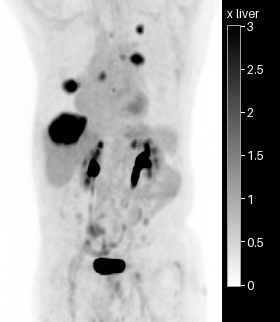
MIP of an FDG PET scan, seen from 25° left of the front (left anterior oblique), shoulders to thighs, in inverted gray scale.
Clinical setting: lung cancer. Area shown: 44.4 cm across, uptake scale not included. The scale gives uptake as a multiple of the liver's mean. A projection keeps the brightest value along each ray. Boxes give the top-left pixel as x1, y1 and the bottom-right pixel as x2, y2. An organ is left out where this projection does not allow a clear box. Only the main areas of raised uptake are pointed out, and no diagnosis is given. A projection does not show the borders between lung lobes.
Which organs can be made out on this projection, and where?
Visible uptake, head to foot:
- Spleen: x1=142 y1=124 x2=178 y2=157; projected value about 0.8 x the liver's mean
- Left kidney: x1=128 y1=134 x2=166 y2=187; peak over 3 x liver, where the scale ends
- Right kidney: x1=76 y1=139 x2=106 y2=192; peak over 3 x liver, where the scale ends
- Urinary bladder: x1=91 y1=254 x2=127 y2=280; peak over 3 x liver, where the scale ends
Focal uptake in the right lung field, in or next to the right middle lobe, at x1=61 y1=79 x2=81 y2=92: peak over 3 x liver, where the scale ends. An area of increased uptake lies in the lower chest or upper abdomen, right of the midline, covering x1=47 y1=111 x2=88 y2=145; peak over 3 x liver, where the scale ends. Focal uptake in the left lung field, in or next to the left upper lobe, at x1=129 y1=52 x2=144 y2=65: peak over 3 x liver, where the scale ends. There is a focus of increased uptake in the left lung field, in or next to the left upper lobe (peak over 3 x liver, where the scale ends), at x1=135 y1=24 x2=144 y2=34. A focus of increased uptake lies in the chest, right of the midline, at x1=97 y1=71 x2=107 y2=81; peak uptake 2.5 times the liver's mean.